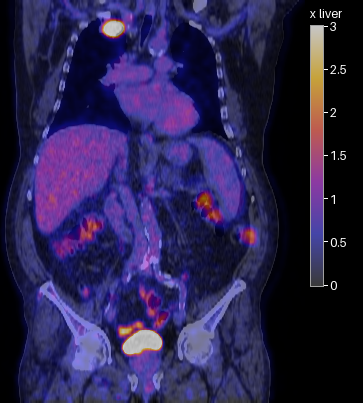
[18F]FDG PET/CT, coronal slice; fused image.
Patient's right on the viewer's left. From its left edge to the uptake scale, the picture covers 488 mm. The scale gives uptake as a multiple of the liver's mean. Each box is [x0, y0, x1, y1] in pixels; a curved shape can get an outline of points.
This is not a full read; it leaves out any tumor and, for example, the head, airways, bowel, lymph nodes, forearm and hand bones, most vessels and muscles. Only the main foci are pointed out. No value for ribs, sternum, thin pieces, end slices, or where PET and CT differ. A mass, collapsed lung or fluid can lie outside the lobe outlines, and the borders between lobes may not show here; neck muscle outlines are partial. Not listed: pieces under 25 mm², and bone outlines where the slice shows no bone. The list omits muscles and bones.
The plane lies in the middle of the trunk.
Anatomy and uptake:
- Left adrenal: [161, 162, 177, 186]
- Right adrenal: [113, 156, 125, 180]
- Bladder: [122, 331, 161, 355]; peak above the display maximum of 3 x liver
- Liver: [34, 125, 121, 233]; mean uptake on this slice 1.1 times the whole liver's mean
- Lower lobe of the left lung: outline 199,122 205,122 206,125 217,125 218,128 219,125 221,125 225,136 222,136 221,133 216,133 216,131 212,130 211,127 201,127 200,130 192,130 192,128 195,128
- Lower lobe of the right lung: [48, 81, 130, 133]; about 0.3 x liver
- Middle lobe of the right lung: [67, 75, 112, 93]
- Upper lobe of the left lung: [172, 25, 220, 127]; about 0.3 x liver
- Upper lobe of the right lung: [68, 19, 124, 77]; about 0.2 x liver
- Pancreas: [189, 187, 197, 193]
- Spleen: [188, 137, 239, 218]; about 0.7 x liver
- Stomach with its contents: [161, 141, 191, 165]; about 0.8 x liver
- Heart muscle: [155, 91, 198, 133]; about 0.9 x liver
- Left atrium: [120, 84, 164, 121]; about 0.8 x liver
- Left ventricle: [159, 100, 186, 127]; about 1.0 x liver
- Aorta: [139, 197, 160, 255] and [149, 37, 165, 52]; about 0.8 x liver
- Left iliac artery: outline 157,253 161,274 169,275 172,281 176,278 177,281 182,281 184,284 184,318 180,315 180,291 178,287 174,286 173,283 172,286 169,286 168,283 164,283 163,280 158,280 156,277 153,259
- Right common iliac artery: [139, 253, 153, 268]
- Right iliac artery: [110, 278, 118, 293] and [105, 306, 109, 315] and [128, 275, 130, 280]
- Left iliac vein: [174, 312, 182, 324]
- Left common iliac vein: [144, 269, 150, 274]
- Right common iliac vein: [124, 256, 140, 271]
- Right iliac vein: [108, 309, 114, 321]
- IVC: [120, 187, 146, 252] and [120, 137, 127, 152]
- Pulmonary artery: [110, 66, 150, 83] and [155, 59, 170, 71]; about 0.9 x liver
On PET there is increased uptake at [120, 328, 132, 333], [122, 331, 161, 355] and [137, 322, 141, 327], in or next to the bladder (brightest of these: peak above the display maximum of 3 x liver).
A focus of increased uptake lies in the chest, right of the midline, next to the upper lobe of the right lung, at [101, 19, 124, 36]; peak above the display maximum of 3 x liver.
There is also increased uptake at [248, 231, 250, 233] and [210, 212, 211, 215] (brightest of these: up to 2.1 x liver), outside the named organs. Uptake is also increased at [200, 197, 208, 205] (up to 2.4 x liver).